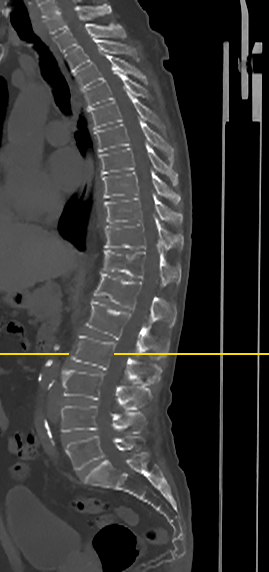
Sagittal CT along the spine; the yellow line, broken over the vertebra, marks the level of the next picture.
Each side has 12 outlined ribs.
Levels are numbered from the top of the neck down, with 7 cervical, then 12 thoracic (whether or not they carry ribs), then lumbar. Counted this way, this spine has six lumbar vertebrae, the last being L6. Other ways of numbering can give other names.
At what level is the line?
Level: L3.
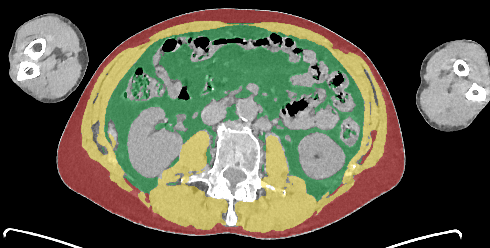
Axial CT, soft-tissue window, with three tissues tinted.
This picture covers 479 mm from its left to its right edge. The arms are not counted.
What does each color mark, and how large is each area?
Red: subcutaneous fat, 113 cm²
Yellow: skeletal muscle, 144 cm²
Green: visceral fat, 154 cm²